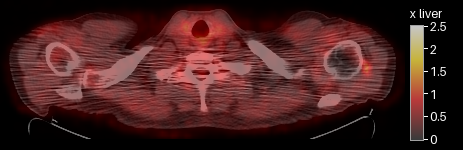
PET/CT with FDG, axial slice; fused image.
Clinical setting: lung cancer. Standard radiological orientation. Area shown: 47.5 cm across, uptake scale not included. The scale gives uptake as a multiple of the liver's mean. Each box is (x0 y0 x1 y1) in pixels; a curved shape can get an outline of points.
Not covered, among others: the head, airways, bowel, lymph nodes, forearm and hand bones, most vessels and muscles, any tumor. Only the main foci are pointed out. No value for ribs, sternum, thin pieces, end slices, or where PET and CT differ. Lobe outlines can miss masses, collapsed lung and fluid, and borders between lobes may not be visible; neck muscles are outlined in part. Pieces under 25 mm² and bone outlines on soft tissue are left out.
Lower neck and top of the chest.
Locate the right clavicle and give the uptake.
Outline 146,47 149,47 148,50 120,80 103,87 83,84 86,70 95,72 110,69 122,59; about 0.5 x liver.
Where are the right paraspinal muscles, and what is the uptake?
At (172 84 196 106); about 0.4 x liver.
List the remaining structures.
Left humerus: (323 40 362 80); about 0.2 x liver
Vertebrae (parts of two levels): (187 53 212 60) and outline 189,64 212,64 220,73 229,73 227,78 214,79 205,88 205,111 201,110 200,91 194,83 183,80 168,81 171,73 182,72
Right rib: (156 68 175 79)
Left clavicle: outline 251,42 262,45 286,62 290,71 298,69 308,74 291,78 277,72 252,50
Right scapula: (58 69 84 98)
Right lobe of the thyroid: (181 28 186 35)
Left rib: (221 63 249 74)
Right humerus: (46 42 81 76); about 0.5 x liver
Left paraspinal muscles: (208 83 230 109); about 0.4 x liver
Left scapula: (319 93 340 105) and (299 68 323 79)